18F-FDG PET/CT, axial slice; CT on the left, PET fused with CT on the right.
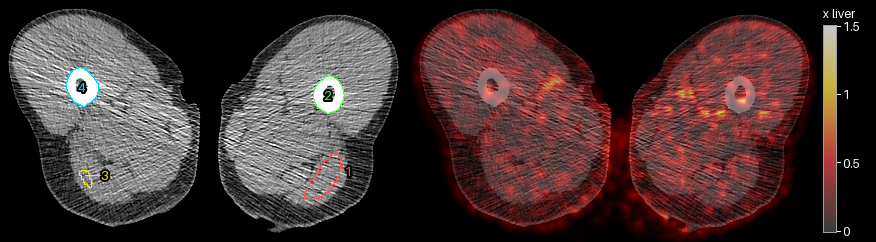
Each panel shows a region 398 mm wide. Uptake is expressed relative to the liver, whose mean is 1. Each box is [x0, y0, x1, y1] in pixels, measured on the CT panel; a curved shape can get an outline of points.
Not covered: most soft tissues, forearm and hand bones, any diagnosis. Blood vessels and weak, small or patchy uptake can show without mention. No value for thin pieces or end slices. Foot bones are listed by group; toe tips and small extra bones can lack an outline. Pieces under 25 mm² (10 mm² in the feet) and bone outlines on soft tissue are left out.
Thigh level.
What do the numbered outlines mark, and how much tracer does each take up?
1: left gluteus maximus, mean uptake 0.2 times the liver's
2: left femur, mean uptake 0.3 times the liver's
3: right gluteus maximus
4: right femur, mean uptake 0.2 times the liver's